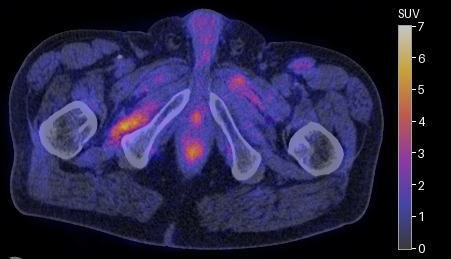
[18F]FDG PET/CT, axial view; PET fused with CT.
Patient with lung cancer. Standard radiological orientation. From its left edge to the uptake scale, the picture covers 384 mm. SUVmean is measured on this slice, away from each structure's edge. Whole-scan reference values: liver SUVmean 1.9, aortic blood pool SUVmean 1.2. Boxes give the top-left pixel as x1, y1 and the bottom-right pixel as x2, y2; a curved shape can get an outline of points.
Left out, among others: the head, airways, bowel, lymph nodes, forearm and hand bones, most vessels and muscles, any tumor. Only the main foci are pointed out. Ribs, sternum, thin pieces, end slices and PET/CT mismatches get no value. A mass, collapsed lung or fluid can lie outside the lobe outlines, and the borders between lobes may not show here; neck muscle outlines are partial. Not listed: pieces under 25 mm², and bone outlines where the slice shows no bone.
The slice passes through the pelvis.
Left gluteus maximus, x1=201 y1=183 x2=337 y2=228, SUVmean 0.6. Right gluteus maximus, x1=32 y1=156 x2=159 y2=218, SUVmean 0.6. Left iliopsoas at x1=298 y1=102 x2=313 y2=121. Right iliopsoas x1=75 y1=72 x2=102 y2=102: SUVmean 1.1. The left inferior pubic (ischiopubic) ramus and ischium are at outline 209,91 225,102 241,137 260,154 257,170 244,180 233,175 232,148 210,110, SUVmean 0.9. Right inferior pubic (ischiopubic) ramus and ischium outline 186,88 189,90 188,100 158,131 145,166 132,166 124,155 121,139 148,125 173,95: SUVmean 1.1. The left femur is at x1=288 y1=122 x2=343 y2=176, SUVmean 0.6. Right femur x1=38 y1=101 x2=96 y2=159: SUVmean 0.7.
There is increased uptake outside the named organs at x1=116 y1=117 x2=141 y2=136 and x1=187 y1=146 x2=200 y2=157 (brightest of these: peak SUV 5.9 in this picture).